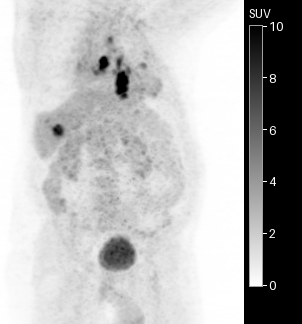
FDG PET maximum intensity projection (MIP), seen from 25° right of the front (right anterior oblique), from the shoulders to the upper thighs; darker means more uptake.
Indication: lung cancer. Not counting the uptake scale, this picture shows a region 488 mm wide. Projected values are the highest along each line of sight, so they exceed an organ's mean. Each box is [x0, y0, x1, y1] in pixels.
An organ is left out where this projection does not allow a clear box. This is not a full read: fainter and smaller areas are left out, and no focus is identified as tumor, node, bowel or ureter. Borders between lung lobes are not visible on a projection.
[{"structure": "liver", "location": "[34, 89, 149, 176]", "uptake": "projected value about SUV 3.0"}, {"structure": "spleen", "location": "[122, 103, 168, 140]", "uptake": "projected value about SUV 2.0"}, {"structure": "left kidney", "location": "[116, 125, 157, 181]", "uptake": "peak SUV 5.1 in this picture"}, {"structure": "right kidney", "location": "[54, 134, 91, 182]", "uptake": "peak SUV 4.7 in this picture"}, {"structure": "urinary bladder", "location": "[97, 235, 138, 273]", "uptake": "peak SUV 8.7 in this picture"}]
An area of increased uptake lies in the chest, left of the midline, covering [83, 49, 111, 79]; peak above SUV 10, the top of the scale. An area of increased uptake lies in the chest, left of the midline, covering [111, 52, 132, 101]; peak above SUV 10, the top of the scale. Focal uptake over the liver, at [49, 123, 65, 139]: peak SUV 9.9 in this picture. There is a focus of increased uptake over the aorta (peak SUV 6.8 in this picture), at [105, 35, 113, 45]. Focal uptake in the chest, near the midline, at [75, 59, 82, 77]: peak SUV 4.7 in this picture. There is a focus of increased uptake in the chest, left of the midline (peak SUV 3.7 in this picture), at [130, 75, 135, 84].